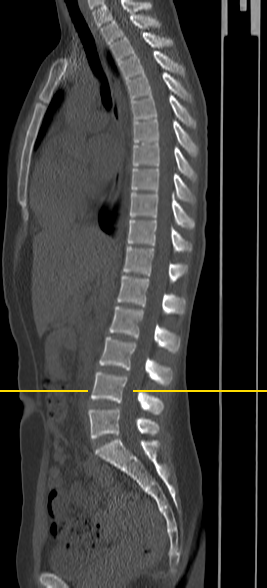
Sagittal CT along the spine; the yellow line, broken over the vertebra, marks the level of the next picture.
The line runs through the body of L4.
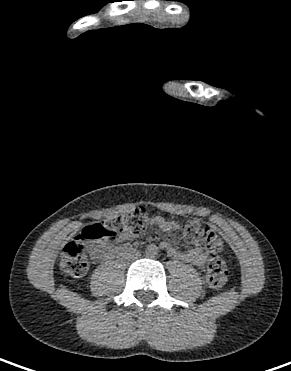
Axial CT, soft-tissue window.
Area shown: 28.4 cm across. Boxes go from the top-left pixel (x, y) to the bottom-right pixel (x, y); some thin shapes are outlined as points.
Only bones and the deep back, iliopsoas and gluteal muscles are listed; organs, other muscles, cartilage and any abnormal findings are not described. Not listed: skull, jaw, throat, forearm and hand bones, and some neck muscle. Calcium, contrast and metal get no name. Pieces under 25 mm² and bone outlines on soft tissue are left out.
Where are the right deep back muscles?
At (78, 304) to (141, 347).
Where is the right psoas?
At (91, 260) to (125, 294).
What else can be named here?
Left deep back muscles: (149, 309) to (211, 350)
L4 vertebra: (114, 258) to (187, 308)
Left psoas: (168, 261) to (201, 300)